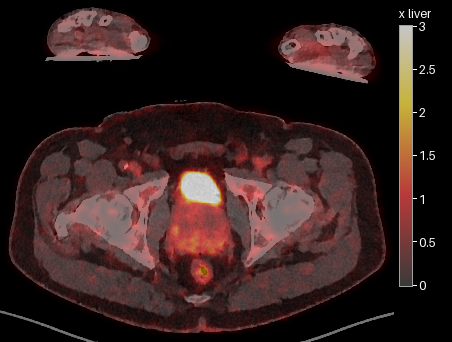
[18F]FDG PET/CT, axial view; fused image.
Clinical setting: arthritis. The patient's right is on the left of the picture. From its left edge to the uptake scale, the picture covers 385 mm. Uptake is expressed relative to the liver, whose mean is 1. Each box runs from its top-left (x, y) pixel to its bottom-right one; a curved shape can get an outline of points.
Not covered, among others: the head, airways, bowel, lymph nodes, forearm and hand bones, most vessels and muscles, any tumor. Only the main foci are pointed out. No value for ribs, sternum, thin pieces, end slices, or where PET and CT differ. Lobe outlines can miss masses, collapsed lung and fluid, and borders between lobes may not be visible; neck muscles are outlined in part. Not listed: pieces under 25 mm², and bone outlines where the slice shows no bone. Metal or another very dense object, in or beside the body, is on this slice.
Pelvis.
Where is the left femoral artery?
At (263, 156) to (271, 164).
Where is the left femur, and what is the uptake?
At (264, 184) to (315, 232); mean uptake 0.2 times the liver's.
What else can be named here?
Right femoral vein: (129, 162) to (140, 173)
Right femur: (53, 192) to (132, 240); mean uptake 0.3 times the liver's
Coccyx or lowest sacrum: (188, 294) to (209, 304)
Right acetabulum, superior pubic ramus and ischium: outline (165, 175) (169, 176) (168, 183) (160, 197) (148, 205) (146, 213) (144, 238) (152, 259) (152, 266) (147, 267) (110, 244) (109, 239) (129, 230) (139, 218) (138, 207) (124, 192); mean uptake 0.5 times the liver's
Right gluteus medius: (37, 197) to (62, 245)
Left iliopsoas: (275, 154) to (307, 184); mean uptake 0.2 times the liver's
Left gluteus maximus: outline (349, 239) (356, 240) (356, 258) (342, 275) (248, 309) (232, 309) (229, 305) (232, 293) (251, 277) (327, 256); mean uptake 0.2 times the liver's
Left gluteus medius: (315, 223) to (342, 252); mean uptake 0.4 times the liver's
Left femoral vein: (252, 157) to (263, 170)
Right iliopsoas: (89, 160) to (117, 184); mean uptake 0.2 times the liver's
Left acetabulum, superior pubic ramus and ischium: outline (224, 173) (269, 184) (269, 191) (258, 199) (255, 212) (259, 218) (287, 231) (286, 237) (249, 266) (245, 264) (251, 249) (248, 205) (241, 195) (228, 189); mean uptake 0.6 times the liver's
Right gluteus maximus: outline (43, 245) (78, 262) (150, 283) (168, 297) (170, 312) (155, 312) (60, 281) (41, 264) (38, 251); mean uptake 0.2 times the liver's
Right femoral artery: (118, 160) to (126, 168)
Urinary bladder: (178, 170) to (218, 203); peak over 3 x liver, where the scale ends